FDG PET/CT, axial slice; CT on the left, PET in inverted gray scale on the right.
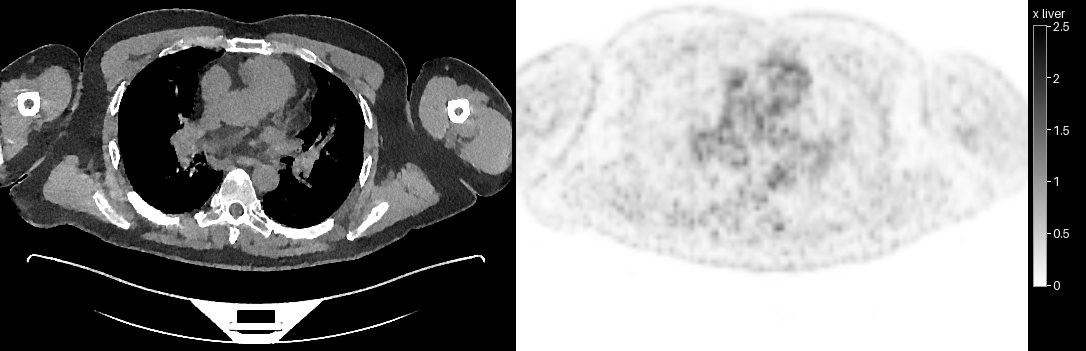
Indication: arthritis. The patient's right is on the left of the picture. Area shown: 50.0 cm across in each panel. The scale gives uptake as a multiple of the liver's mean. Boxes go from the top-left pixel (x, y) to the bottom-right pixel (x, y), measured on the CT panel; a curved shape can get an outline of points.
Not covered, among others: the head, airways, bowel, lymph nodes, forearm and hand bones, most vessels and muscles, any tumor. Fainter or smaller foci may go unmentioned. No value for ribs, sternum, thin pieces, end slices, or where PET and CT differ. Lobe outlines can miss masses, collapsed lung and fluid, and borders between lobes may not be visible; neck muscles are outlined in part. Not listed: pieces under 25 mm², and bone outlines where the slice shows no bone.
Thoracic level.
Outlined structures:
Left lower lobe: (264, 166) to (350, 228); mean uptake 0.2 times the liver's
Right lower lobe: (123, 155) to (220, 212); mean uptake 0.3 times the liver's
Right middle lobe: (133, 66) to (197, 156)
Left upper lobe: (299, 64) to (364, 186); mean uptake 0.3 times the liver's
Right upper lobe: outline (192, 48) (208, 49) (211, 53) (135, 109) (132, 121) (135, 137) (163, 156) (140, 159) (121, 153) (118, 112) (132, 78) (155, 58)
Right atrium: (201, 73) to (227, 111); mean uptake 0.9 times the liver's
Right ventricle: (238, 58) to (294, 106); mean uptake 0.9 times the liver's
Aorta: (221, 92) to (257, 125) and (252, 164) to (278, 191); mean uptake 0.9 times the liver's
Pulmonary artery: (180, 139) to (222, 154) and (304, 158) to (313, 167) and (269, 105) to (276, 109)
Left deep back muscles: (240, 229) to (279, 251); mean uptake 0.3 times the liver's
Right deep back muscles: (186, 224) to (228, 244); mean uptake 0.4 times the liver's
Left humerus: (448, 98) to (470, 122); mean uptake 0.2 times the liver's
Right humerus: (17, 91) to (39, 116); mean uptake 0.2 times the liver's
Left scapula: outline (382, 203) (387, 204) (386, 211) (355, 239) (348, 239) (348, 232) (361, 226) (373, 209)
Right scapula: outline (96, 193) (118, 215) (122, 216) (128, 223) (126, 228) (116, 225) (101, 211) (95, 202)
Sternum: (228, 38) to (266, 53)
Vertebrae (parts of two levels): outline (236, 170) (243, 172) (251, 183) (255, 195) (251, 212) (268, 224) (271, 229) (268, 235) (246, 223) (232, 225) (225, 220) (199, 226) (199, 216) (221, 208) (219, 189) (227, 175) and (229, 229) to (238, 243); mean uptake 0.7 times the liver's
Right ribs: (158, 41) to (185, 57) and (111, 82) to (123, 115) and (109, 142) to (119, 169) and outline (126, 189) (161, 213) (188, 218) (179, 223) (157, 223) (137, 211) and (210, 196) to (218, 208) and (190, 211) to (205, 220)
Left ribs: (307, 53) to (333, 72) and (360, 96) to (371, 129) and (358, 158) to (370, 188) and outline (258, 202) (262, 212) (283, 227) (306, 229) (331, 221) (330, 228) (311, 238) (276, 233) (255, 212) (254, 207)